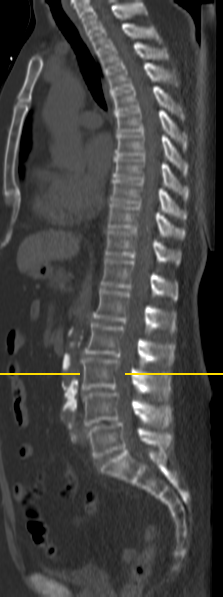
The yellow line on this side view shows where the following axial slice lies.
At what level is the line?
The line runs through the body of L3.
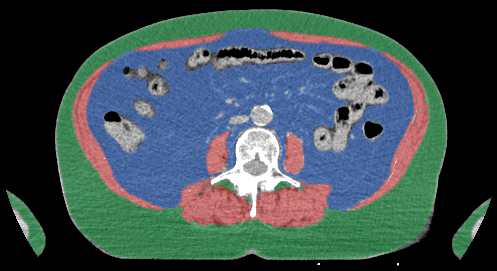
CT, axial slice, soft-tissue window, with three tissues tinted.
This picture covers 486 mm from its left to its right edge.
Cross-sectional areas at the third lumbar vertebra:
Blue: visceral fat, 297 cm²
Green: subcutaneous fat, 280 cm²
Red: skeletal muscle, 114 cm²